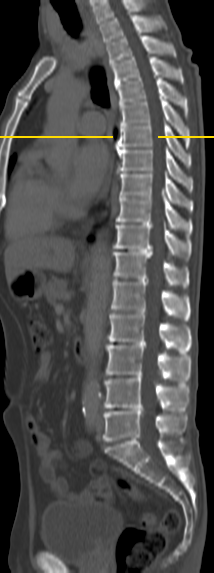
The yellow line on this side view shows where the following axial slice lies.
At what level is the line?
The slice is at T7.
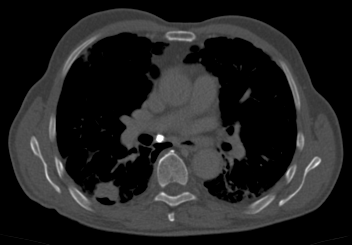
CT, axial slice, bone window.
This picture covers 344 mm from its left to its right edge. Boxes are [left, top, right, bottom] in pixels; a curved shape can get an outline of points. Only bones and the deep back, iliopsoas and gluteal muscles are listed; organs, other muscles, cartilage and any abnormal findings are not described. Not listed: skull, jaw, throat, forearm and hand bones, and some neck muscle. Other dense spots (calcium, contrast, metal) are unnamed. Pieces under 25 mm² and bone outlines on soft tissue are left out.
Part of T6: [168, 212, 174, 220]. The T7 vertebra is at [158, 151, 187, 186] and [153, 192, 197, 205]. Left rib 4 at [282, 63, 300, 110]. The left rib 5 is at [296, 134, 303, 150]. The left rib 6 is at [285, 166, 295, 183]. The left rib 7 is at [245, 195, 274, 213]. Right rib 4 at [62, 37, 95, 76]. The right rib 5 is at [50, 117, 55, 140]. Right rib 6 at [55, 158, 63, 177]. The right rib 7 is at [70, 189, 92, 211]. The sternum is at [166, 30, 195, 41]. Left scapula: [279, 156, 320, 205]. Right scapula: [30, 137, 59, 191]. Left paraspinal muscles at [178, 204, 217, 222]. Right paraspinal muscles: [135, 204, 167, 223].